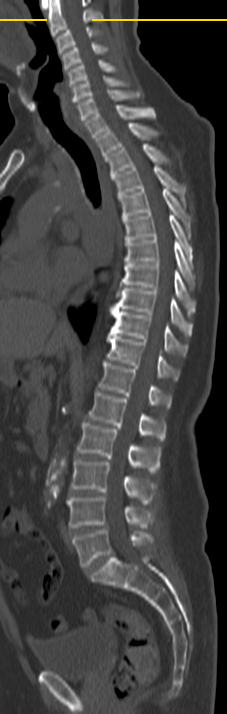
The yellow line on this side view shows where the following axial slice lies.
The slice is at C2.
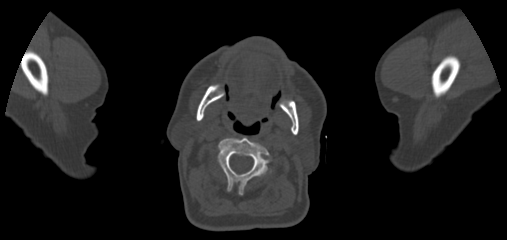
Axial CT, bone window.
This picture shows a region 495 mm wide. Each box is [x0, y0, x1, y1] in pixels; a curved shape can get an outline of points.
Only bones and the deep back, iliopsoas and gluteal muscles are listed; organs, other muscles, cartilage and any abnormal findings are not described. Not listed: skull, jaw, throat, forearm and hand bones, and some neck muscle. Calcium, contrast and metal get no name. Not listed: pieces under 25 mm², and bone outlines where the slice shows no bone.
| Structure | Location |
|---|---|
| C2 vertebra | [218, 138, 271, 194] |
| left humerus | [431, 56, 459, 98] |
| right humerus | [21, 50, 48, 96] |